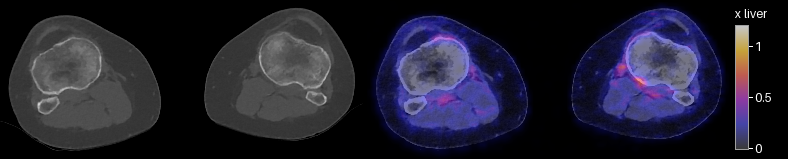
[18F]FDG PET/CT, axial slice (bone window); left: CT; right: fused PET/CT.
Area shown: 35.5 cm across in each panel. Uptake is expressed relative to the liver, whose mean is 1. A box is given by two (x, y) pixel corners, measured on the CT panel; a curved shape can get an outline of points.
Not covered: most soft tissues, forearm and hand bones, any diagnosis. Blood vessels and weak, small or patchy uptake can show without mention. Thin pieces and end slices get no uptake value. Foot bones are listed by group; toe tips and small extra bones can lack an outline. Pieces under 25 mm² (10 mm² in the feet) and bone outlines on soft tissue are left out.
At or near the knees.
Anatomy and uptake:
Left fibula: (306, 88)-(328, 105); mean uptake 0.1 times the liver's
Right fibula: (35, 94)-(59, 114); mean uptake 0.1 times the liver's
Left tibia: (258, 31)-(331, 90); mean uptake 0.1 times the liver's
Right tibia: (31, 37)-(102, 96); mean uptake 0.1 times the liver's